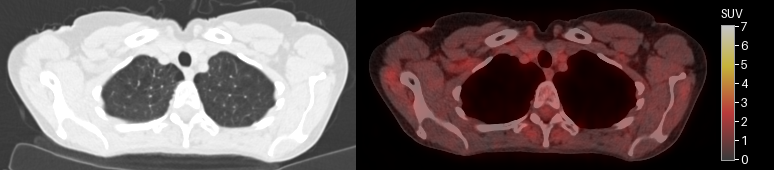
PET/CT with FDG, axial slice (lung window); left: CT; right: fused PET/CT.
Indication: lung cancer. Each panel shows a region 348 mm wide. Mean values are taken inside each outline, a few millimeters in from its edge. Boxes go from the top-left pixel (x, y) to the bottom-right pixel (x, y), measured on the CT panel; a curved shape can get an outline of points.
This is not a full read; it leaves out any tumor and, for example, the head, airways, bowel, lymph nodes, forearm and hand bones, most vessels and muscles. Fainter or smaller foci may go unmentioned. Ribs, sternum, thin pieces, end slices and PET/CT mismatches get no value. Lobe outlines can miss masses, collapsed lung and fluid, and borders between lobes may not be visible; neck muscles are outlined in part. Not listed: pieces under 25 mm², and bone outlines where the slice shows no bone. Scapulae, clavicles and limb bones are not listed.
Thoracic level.
Structures:
- Upper lobe of the left lung: (194, 52) to (274, 128); mean SUV 0.4
- Upper lobe of the right lung: (101, 55) to (183, 121); mean SUV 0.5
- Left paraspinal muscles: (191, 129) to (214, 144); mean SUV 1.4
- Right paraspinal muscles: (155, 125) to (180, 143); mean SUV 1.5
- Vertebrae (parts of two levels): (173, 83) to (198, 108) and (170, 115) to (178, 120) and (192, 115) to (217, 134) and (172, 120) to (191, 146) and (153, 123) to (166, 132); mean SUV 1.5
- Right ribs: (112, 58) to (131, 72) and (94, 87) to (100, 100) and (97, 107) to (106, 118) and (118, 117) to (165, 131)
- Left ribs: (238, 54) to (260, 67) and (275, 82) to (283, 94) and (277, 99) to (282, 109) and (200, 110) to (216, 127) and (254, 118) to (273, 129)